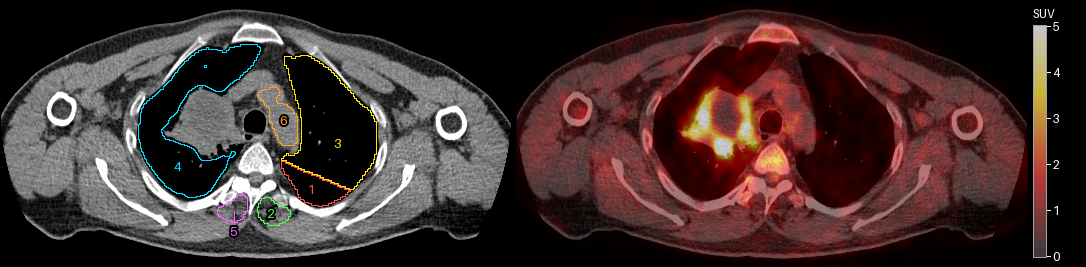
FDG PET/CT, axial slice; CT on the left, PET fused with CT on the right.
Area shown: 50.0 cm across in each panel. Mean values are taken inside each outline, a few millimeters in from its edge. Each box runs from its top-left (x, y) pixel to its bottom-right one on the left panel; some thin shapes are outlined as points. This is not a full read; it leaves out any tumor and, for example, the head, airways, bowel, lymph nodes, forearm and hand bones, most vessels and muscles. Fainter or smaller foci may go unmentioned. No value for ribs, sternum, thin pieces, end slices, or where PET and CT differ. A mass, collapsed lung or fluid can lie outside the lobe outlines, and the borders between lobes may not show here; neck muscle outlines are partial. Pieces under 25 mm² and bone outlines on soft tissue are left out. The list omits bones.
Chest.
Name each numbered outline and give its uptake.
1: lower lobe of the left lung, mean SUV 0.6
2: left paraspinal muscles, mean SUV 0.7
3: upper lobe of the left lung, mean SUV 0.4
4: upper lobe of the right lung, mean SUV 0.7
5: right paraspinal muscles, mean SUV 1.0
6: aorta, mean SUV 1.4
Increased uptake in the chest, right of the midline, next to the upper lobe of the right lung covers (167, 89) to (219, 159) (peak above the display maximum of SUV 5). There is a focus of increased uptake in the chest, right of the midline (peak above the display maximum of SUV 5), at (221, 95) to (242, 150).